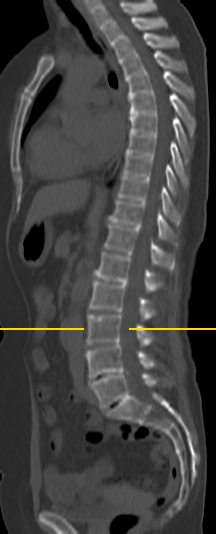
The yellow line on this side view shows where the following axial slice lies.
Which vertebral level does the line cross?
The line crosses the L3 vertebral body.
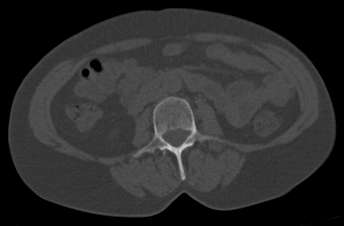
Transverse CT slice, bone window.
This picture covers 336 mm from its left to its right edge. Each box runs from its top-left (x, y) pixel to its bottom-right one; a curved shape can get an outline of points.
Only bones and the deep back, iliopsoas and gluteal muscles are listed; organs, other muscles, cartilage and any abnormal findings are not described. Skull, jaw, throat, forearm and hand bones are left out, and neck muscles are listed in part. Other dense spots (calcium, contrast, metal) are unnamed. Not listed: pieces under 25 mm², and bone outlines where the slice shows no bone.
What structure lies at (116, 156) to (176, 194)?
Right deep back muscles.
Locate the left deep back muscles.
At (186, 144) to (239, 188).
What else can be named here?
Right psoas: (134, 112) to (149, 143)
Left psoas: (197, 101) to (219, 132)
L3 vertebra: outline (170, 96) (187, 101) (196, 131) (210, 138) (196, 138) (192, 145) (181, 150) (184, 179) (180, 177) (176, 155) (169, 149) (156, 148) (134, 155) (153, 140) (156, 134) (154, 109)